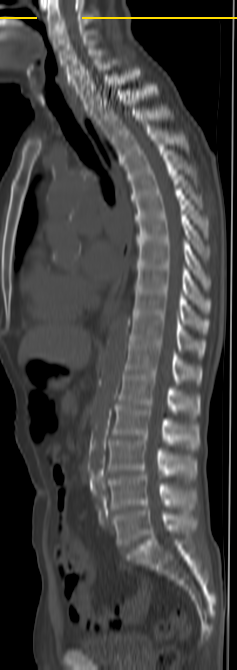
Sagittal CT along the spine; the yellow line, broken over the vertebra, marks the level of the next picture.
The line crosses the C2 vertebral body.
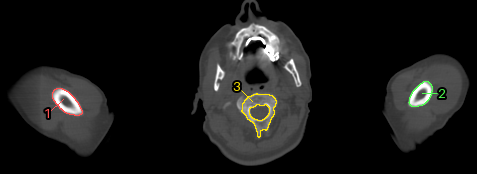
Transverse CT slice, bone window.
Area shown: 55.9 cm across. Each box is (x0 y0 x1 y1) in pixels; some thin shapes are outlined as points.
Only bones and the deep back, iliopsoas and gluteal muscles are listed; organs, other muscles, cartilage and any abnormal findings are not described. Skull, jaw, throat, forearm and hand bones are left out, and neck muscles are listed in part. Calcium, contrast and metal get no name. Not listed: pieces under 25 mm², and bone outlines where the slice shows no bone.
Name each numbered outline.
1: right humerus
2: left humerus
3: C2 vertebra
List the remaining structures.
Part of C1: (236 98 241 110) and (224 103 229 107)